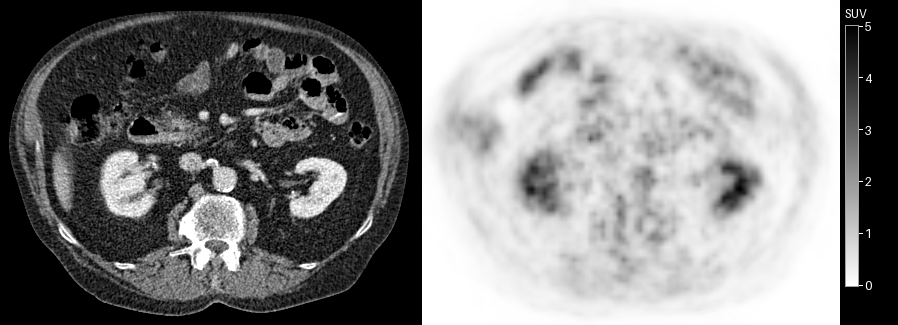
FDG PET/CT, transverse slice; left: CT; right: PET, darker meaning more uptake.
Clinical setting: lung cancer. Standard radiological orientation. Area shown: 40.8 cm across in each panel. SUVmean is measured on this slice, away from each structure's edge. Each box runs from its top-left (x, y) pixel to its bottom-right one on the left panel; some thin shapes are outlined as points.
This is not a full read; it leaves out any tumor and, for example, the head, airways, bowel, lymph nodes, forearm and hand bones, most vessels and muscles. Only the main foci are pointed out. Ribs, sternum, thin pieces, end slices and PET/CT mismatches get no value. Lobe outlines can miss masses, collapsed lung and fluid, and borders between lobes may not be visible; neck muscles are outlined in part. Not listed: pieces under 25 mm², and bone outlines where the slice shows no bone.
Abdominal level.
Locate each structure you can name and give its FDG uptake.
Left kidney (290, 158) to (346, 217): SUVmean 2.8. The right kidney is at (101, 150) to (153, 217), SUVmean 2.9. Liver at (53, 153) to (70, 211). The pancreas is at (162, 110) to (206, 144), SUVmean 1.3. Aorta (213, 167) to (237, 191): SUVmean 2.2. Inferior vena cava, (179, 153) to (201, 171), SUVmean 1.3. The left deep back muscles are at (224, 259) to (295, 295), SUVmean 0.9. Right deep back muscles, (131, 259) to (207, 297), SUVmean 1.0. Left psoas at (250, 212) to (255, 238). Right psoas at (167, 212) to (178, 240). Vertebrae (parts of two levels) (170, 196) to (243, 269) and (201, 255) to (207, 268) and (225, 256) to (230, 268): SUVmean 1.5. Right ribs: (57, 222) to (75, 243) and (114, 262) to (133, 268). Left ribs at (356, 213) to (372, 235) and (301, 262) to (315, 268).
On PET there is increased uptake at (301, 177) to (323, 201), in or next to the left kidney (peak above SUV 5, the top of the scale). Increased uptake in or close to the right kidney lies at (105, 186) to (112, 193); peak SUV 4.6 in this picture.